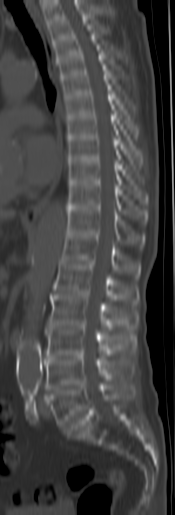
CT, curved sagittal reformat along the spine, bone window.
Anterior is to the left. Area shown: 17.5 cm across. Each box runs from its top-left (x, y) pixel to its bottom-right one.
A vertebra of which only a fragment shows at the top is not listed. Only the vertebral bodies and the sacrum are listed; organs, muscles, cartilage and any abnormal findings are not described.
The vertebral bodies shown are:
T1: (45, 5) to (62, 21)
T2: (49, 20) to (73, 39)
T3: (55, 40) to (80, 59)
T4: (60, 58) to (85, 76)
T5: (62, 78) to (91, 94)
T6: (66, 95) to (93, 114)
T7: (68, 115) to (96, 136)
T8: (68, 140) to (99, 159)
T9: (69, 164) to (100, 184)
T10: (69, 185) to (100, 209)
T11: (68, 213) to (99, 234)
T12: (62, 240) to (96, 264)
L1: (55, 265) to (92, 294)
L2: (51, 295) to (87, 324)
L3: (47, 325) to (84, 355)
L4: (46, 360) to (85, 389)
L5: (47, 390) to (87, 419)
Sacrum and coccyx: (68, 405) to (156, 504)